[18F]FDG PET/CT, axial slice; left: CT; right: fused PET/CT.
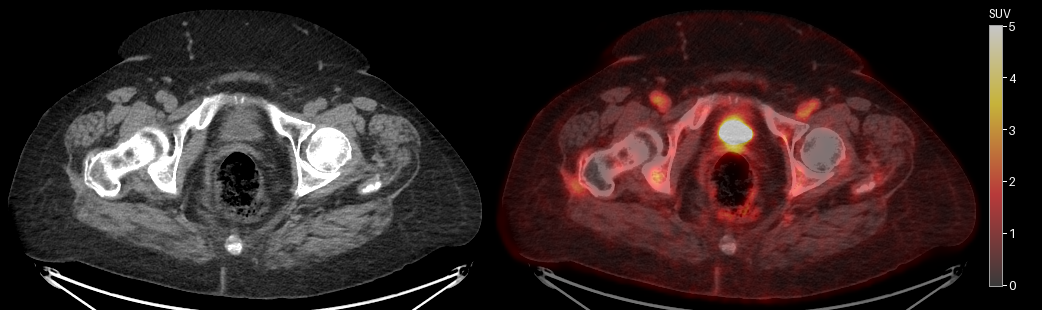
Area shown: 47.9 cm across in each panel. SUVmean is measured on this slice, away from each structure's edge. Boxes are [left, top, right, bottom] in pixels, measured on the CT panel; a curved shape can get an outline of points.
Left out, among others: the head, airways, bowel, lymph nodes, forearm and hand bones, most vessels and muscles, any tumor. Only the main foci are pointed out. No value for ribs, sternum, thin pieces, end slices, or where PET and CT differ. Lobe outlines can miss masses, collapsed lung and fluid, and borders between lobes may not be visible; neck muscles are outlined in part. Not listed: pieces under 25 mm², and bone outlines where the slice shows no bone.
Pelvic level.
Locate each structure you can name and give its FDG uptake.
Urinary bladder, [219, 105, 264, 139], peak over SUV 5, where the scale ends. Left femoral artery: [316, 98, 326, 109]. Right femoral artery at [156, 91, 166, 101]. The left femoral vein is at [303, 102, 317, 117]. Right femoral vein at [164, 96, 177, 108]. Left gluteus maximus, [262, 201, 388, 267], SUVmean about 0.6. Right gluteus maximus [80, 199, 209, 261]: SUVmean about 0.7. Left iliopsoas [318, 105, 357, 126]: SUVmean about 0.7. The right iliopsoas is at [123, 102, 157, 128], SUVmean about 0.7. Left hip bone around the acetabulum, outline 263,102 314,126 301,142 300,152 318,168 337,172 335,178 301,196 294,196 299,179 292,144 275,129, SUVmean about 1.3. Right hip bone outline 217,95 229,99 217,108 203,128 186,132 174,176 175,193 160,189 148,172 149,166 173,154 173,127 182,123 204,99: SUVmean about 1.7. Coccyx or lowest sacrum: [226, 237, 242, 253]. Left femur [306, 127, 351, 172] and [363, 180, 378, 192]: SUVmean about 0.3. Right femur, [84, 126, 168, 196], SUVmean about 0.7.
Increased uptake in or close to the urinary bladder lies at [225, 120, 257, 144]; peak over SUV 5, where the scale ends.